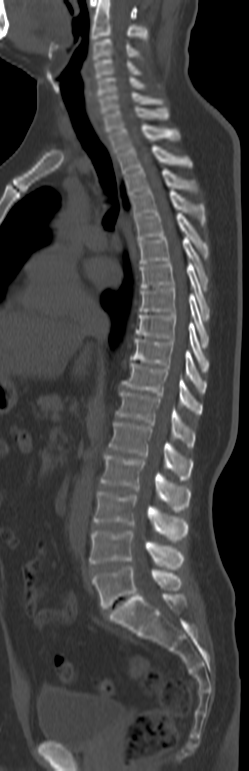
CT, curved sagittal reformat along the spine, bone window.
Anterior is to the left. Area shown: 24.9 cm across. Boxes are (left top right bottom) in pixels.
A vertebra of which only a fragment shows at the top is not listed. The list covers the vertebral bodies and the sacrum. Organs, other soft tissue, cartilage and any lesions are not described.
[{"structure": "C2", "location": "(91 0 109 38) (only partly shown)"}, {"structure": "C3", "location": "(94 40 111 56)"}, {"structure": "C4", "location": "(95 60 112 75)"}, {"structure": "C5", "location": "(98 78 115 92)"}, {"structure": "C6", "location": "(101 96 118 110)"}, {"structure": "C7", "location": "(104 114 123 128)"}, {"structure": "T1", "location": "(110 131 129 149)"}, {"structure": "T2", "location": "(118 151 138 170)"}, {"structure": "T3", "location": "(125 172 145 192)"}, {"structure": "T4", "location": "(131 193 155 215)"}, {"structure": "T5", "location": "(136 216 162 238)"}, {"structure": "T6", "location": "(141 240 168 262)"}, {"structure": "T7", "location": "(142 264 172 285)"}, {"structure": "T8", "location": "(142 291 174 311)"}, {"structure": "T9", "location": "(139 315 176 338)"}, {"structure": "T10", "location": "(136 339 172 365)"}, {"structure": "T11", "location": "(129 366 166 394)"}, {"structure": "T12", "location": "(119 393 159 422)"}, {"structure": "L1", "location": "(111 423 149 452)"}, {"structure": "L2", "location": "(103 456 143 485)"}, {"structure": "L3", "location": "(95 492 135 522)"}, {"structure": "L4", "location": "(91 531 132 563)"}, {"structure": "L5", "location": "(94 567 134 605)"}, {"structure": "sacrum and coccyx", "location": "(108 591 210 758)"}]